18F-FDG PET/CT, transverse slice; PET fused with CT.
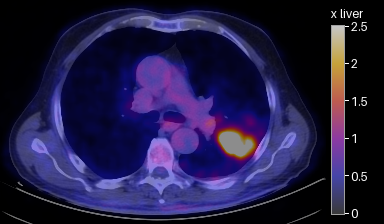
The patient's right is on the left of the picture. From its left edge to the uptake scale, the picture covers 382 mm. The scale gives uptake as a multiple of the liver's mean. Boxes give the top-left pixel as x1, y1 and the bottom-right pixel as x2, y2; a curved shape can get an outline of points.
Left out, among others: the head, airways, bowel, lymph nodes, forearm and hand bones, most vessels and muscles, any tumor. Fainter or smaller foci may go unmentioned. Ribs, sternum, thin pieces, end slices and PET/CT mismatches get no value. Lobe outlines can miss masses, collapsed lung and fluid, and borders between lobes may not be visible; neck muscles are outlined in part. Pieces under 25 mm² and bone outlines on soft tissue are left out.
The slice passes through the chest.
On this slice:
Left lower lobe: x1=179 y1=136 x2=240 y2=177; mean uptake 0.5 times the liver's
Right lower lobe: x1=92 y1=124 x2=158 y2=178; mean uptake 0.3 times the liver's
Left upper lobe: x1=177 y1=31 x2=268 y2=134; mean uptake 0.2 times the liver's
Right upper lobe: x1=62 y1=28 x2=173 y2=167; mean uptake 0.2 times the liver's
Aorta: x1=137 y1=56 x2=169 y2=89 and x1=172 y1=128 x2=198 y2=154; mean uptake 0.7 times the liver's
Pulmonary artery: x1=165 y1=77 x2=212 y2=129; mean uptake 0.8 times the liver's
Left deep back muscles: x1=165 y1=186 x2=191 y2=202; mean uptake 0.4 times the liver's
Right deep back muscles: x1=130 y1=185 x2=156 y2=201; mean uptake 0.4 times the liver's
Left scapula: outline 291,132 295,135 291,144 279,149 274,154 272,162 267,168 255,173 246,180 252,173 269,164 275,151
Right scapula: outline 35,139 44,144 48,153 64,173 73,178 82,179 91,189 87,189 80,180 68,177 60,172 48,154 33,149 32,142
Sternum: x1=148 y1=17 x2=181 y2=32
Vertebra: outline 154,140 166,141 170,146 171,171 187,183 185,188 169,183 159,192 148,182 137,185 132,183 147,177 155,180 169,176 162,165 157,165 150,172 147,168 148,150; mean uptake 0.9 times the liver's
Right ribs: x1=55 y1=102 x2=63 y2=138 and x1=70 y1=155 x2=85 y2=172 and x1=97 y1=177 x2=127 y2=188
Left ribs: x1=219 y1=28 x2=248 y2=55 and x1=266 y1=85 x2=274 y2=110 and x1=254 y1=135 x2=269 y2=160 and x1=202 y1=177 x2=235 y2=188
There is a focus of increased uptake in the left lung field (peak above 2.5 times the liver's mean, the top of the scale), at x1=217 y1=128 x2=256 y2=159.